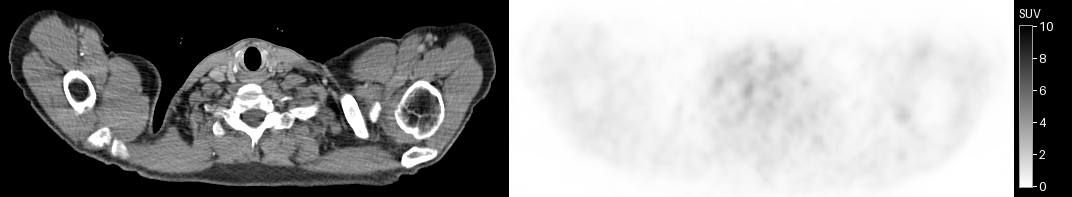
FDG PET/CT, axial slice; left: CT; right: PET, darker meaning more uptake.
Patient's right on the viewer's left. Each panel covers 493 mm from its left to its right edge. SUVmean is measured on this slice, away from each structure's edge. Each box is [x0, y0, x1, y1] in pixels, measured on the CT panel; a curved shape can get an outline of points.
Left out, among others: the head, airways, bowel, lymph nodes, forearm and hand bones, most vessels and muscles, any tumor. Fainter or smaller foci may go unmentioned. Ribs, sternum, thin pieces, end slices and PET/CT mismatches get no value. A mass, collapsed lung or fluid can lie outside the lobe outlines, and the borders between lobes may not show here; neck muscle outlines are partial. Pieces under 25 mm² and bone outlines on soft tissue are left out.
Level of the thoracic inlet.
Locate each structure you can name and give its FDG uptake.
On this slice:
- Left thyroid lobe: [272, 60, 276, 67]
- Right thyroid lobe: [227, 61, 232, 77]
- Left deep back muscles: [262, 131, 292, 161]; SUVmean 1.0
- Right deep back muscles: [218, 133, 248, 158]; SUVmean 1.1
- Left clavicle: [341, 93, 368, 137]; SUVmean 0.5
- Right clavicle: [112, 139, 127, 155]
- Left humerus: [394, 81, 444, 140]; SUVmean 0.4
- Right humerus: [64, 70, 95, 114]; SUVmean 0.5
- Left scapula: [401, 147, 435, 168] and [368, 102, 380, 123]; SUVmean 0.5
- Right scapula: [88, 128, 111, 147]
- Vertebrae (parts of three levels): [238, 84, 260, 93] and outline 259,96 268,97 271,110 250,107 238,113 238,118 252,128 257,128 269,114 272,119 271,126 261,131 257,143 252,146 252,137 245,130 236,129 223,116 206,109 209,105 229,110 236,99 254,101 and [270, 113, 294, 127] and [213, 122, 223, 133]; SUVmean 1.7
- Left rib: [289, 106, 315, 118]